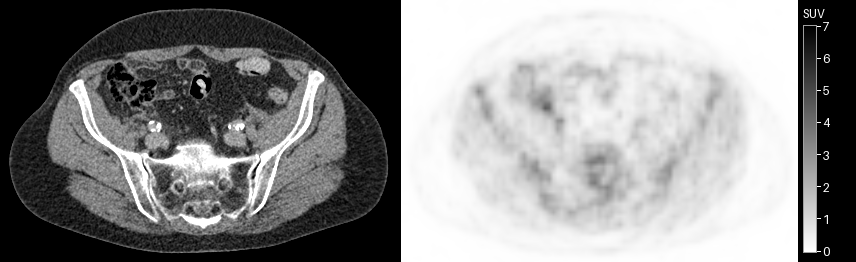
[18F]FDG PET/CT, axial view; CT on the left, PET in inverted gray scale on the right.
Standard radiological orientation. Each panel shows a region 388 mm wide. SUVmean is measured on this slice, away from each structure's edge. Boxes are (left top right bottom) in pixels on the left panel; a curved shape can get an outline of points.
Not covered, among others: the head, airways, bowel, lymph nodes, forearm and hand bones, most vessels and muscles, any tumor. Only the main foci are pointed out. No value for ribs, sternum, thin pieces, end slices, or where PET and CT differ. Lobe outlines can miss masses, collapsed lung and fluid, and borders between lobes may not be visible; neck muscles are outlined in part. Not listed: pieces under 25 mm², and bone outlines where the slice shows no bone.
Pelvic level.
| Structure | Location | Uptake |
|---|---|---|
| left iliac artery | (234 121 244 129) | - |
| right iliac artery | (148 121 159 130) | - |
| left iliac vein | (226 131 245 146) | - |
| right iliac vein | (145 134 164 147) | - |
| left paraspinal muscles | (220 222 233 229) | - |
| right paraspinal muscles | (166 219 195 232) | - |
| left gluteus maximus | (257 167 341 227) | mean SUV 0.8 |
| right gluteus maximus | (66 174 149 230) | mean SUV 0.8 |
| left gluteus medius | outline 330,91 336,93 341,102 341,152 297,173 286,184 274,187 283,161 319,129 | mean SUV 1.1 |
| right gluteus medius | outline 59,105 67,111 70,126 79,140 104,154 119,168 127,189 117,189 92,173 54,160 49,152 48,134 54,110 | mean SUV 0.9 |
| left gluteus minimus | outline 320,87 324,88 324,98 315,129 304,140 294,144 310,124 314,97 | - |
| right gluteus minimus | outline 69,97 78,105 79,116 85,129 102,147 83,140 74,129 66,110 | mean SUV 1.2 |
| left iliopsoas muscle | (246 81 307 147) | mean SUV 0.9 |
| right iliopsoas muscle | (91 94 144 149) | mean SUV 0.9 |
| left iliac bone | outline 310,71 318,71 324,78 313,96 309,124 282,151 264,204 251,213 251,188 259,166 257,156 278,144 293,129 307,96 | mean SUV 2.0 |
| right iliac bone | outline 79,79 84,84 99,130 123,150 141,154 150,200 155,207 155,220 137,206 119,156 94,138 86,127 79,101 69,89 69,85 | mean SUV 2.2 |
| sacrum | (143 144 256 227) | mean SUV 1.7 |